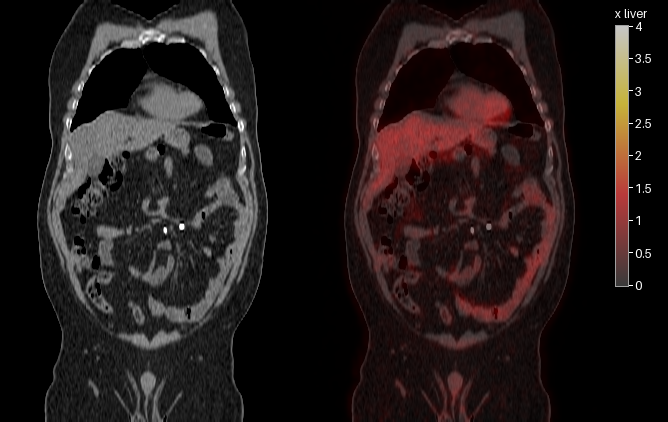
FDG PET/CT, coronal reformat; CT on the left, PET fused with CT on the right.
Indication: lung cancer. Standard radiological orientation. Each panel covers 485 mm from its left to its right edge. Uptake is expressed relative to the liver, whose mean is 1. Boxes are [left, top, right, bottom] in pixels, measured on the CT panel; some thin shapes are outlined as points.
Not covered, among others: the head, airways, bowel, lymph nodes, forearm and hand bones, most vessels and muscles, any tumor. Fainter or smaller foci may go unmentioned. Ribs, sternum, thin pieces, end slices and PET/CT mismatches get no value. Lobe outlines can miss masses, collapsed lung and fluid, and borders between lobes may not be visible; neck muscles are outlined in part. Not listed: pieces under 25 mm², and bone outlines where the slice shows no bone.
The plane lies in the front part of the trunk.
Gallbladder, [89, 156, 104, 177], mean uptake 0.7 times the liver's. Liver, outline 100,113 121,113 122,116 129,116 130,119 136,119 137,122 140,119 156,119 157,122 172,122 175,127 160,133 158,140 153,140 152,143 149,143 148,146 143,146 142,149 119,149 118,152 113,152 108,158 104,158 103,155 92,155 88,159 88,171 86,172 85,180 79,184 79,187 73,193 66,197 66,202 61,212 56,212 56,197 59,196 60,188 62,184 69,184 75,174 75,163 70,149 72,131 78,128 79,125 85,125 86,122 94,122, mean uptake on this slice 0.9 times the whole liver's mean. The right middle lobe is at [72, 78, 136, 127], mean uptake 0.1 times the liver's. Left upper lobe outline 151,44 163,44 164,47 169,47 170,44 188,44 193,50 198,50 202,58 205,59 206,65 214,72 235,124 232,121 215,121 214,118 210,118 209,109 203,97 196,90 192,90 189,83 182,83 181,80 174,80 173,77 167,77 166,74 160,74 159,71 155,71 150,65 149,59 144,55 144,50 146,47 150,47: mean uptake 0.1 times the liver's. The right upper lobe is at [89, 50, 145, 80], mean uptake 0.2 times the liver's. The stomach is at [164, 125, 189, 149], mean uptake 0.6 times the liver's. The myocardium is at [174, 91, 202, 115]. The left ventricle is at [182, 97, 197, 112], mean uptake 1.0 times the liver's. Right ventricle [140, 81, 183, 121]: mean uptake 0.7 times the liver's. Sternum: [139, 31, 163, 43]. Right ribs at [89, 66, 93, 74] and [78, 84, 82, 90] and [72, 100, 77, 108] and [67, 119, 71, 127] and [65, 147, 70, 158]. Left ribs at [201, 50, 205, 58] and [214, 66, 219, 74] and [223, 88, 227, 96] and [230, 103, 235, 112] and [238, 122, 243, 130] and [242, 147, 245, 155].